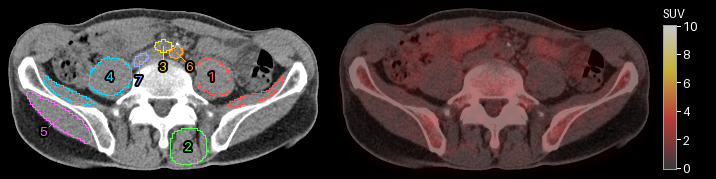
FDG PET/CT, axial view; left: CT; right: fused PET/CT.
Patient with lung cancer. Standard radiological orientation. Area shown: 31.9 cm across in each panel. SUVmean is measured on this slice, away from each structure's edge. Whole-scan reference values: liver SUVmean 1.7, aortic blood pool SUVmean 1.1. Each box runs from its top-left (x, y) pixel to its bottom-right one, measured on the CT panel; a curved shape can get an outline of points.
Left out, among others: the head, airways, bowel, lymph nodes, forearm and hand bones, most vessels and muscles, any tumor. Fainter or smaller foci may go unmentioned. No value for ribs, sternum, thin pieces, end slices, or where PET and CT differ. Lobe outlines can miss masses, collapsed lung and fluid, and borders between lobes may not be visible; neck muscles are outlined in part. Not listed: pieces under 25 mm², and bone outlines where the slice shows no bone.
Pelvis.
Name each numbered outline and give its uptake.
1: left psoas and iliacus, SUVmean about 0.7
2: left deep back muscles, SUVmean about 0.6
3: right common iliac artery
4: right psoas and iliacus, SUVmean about 0.9
5: right gluteus medius, SUVmean about 0.8
6: left common iliac artery
7: right common iliac vein
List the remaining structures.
Right deep back muscles: (117, 122) to (157, 166); SUVmean about 0.6
Left gluteus medius: (235, 95) to (296, 141); SUVmean about 0.7
Left ilium: outline (297, 61) (305, 68) (305, 84) (244, 117) (225, 149) (212, 151) (210, 138) (227, 111) (271, 98) (283, 86); SUVmean about 1.6
Right ilium: outline (26, 56) (31, 56) (43, 84) (55, 95) (102, 113) (114, 138) (113, 154) (107, 155) (98, 149) (94, 133) (74, 110) (21, 84) (18, 67); SUVmean about 1.6
Sacrum: (112, 108) to (119, 115)
Vertebra: (117, 65) to (206, 146); SUVmean about 1.7